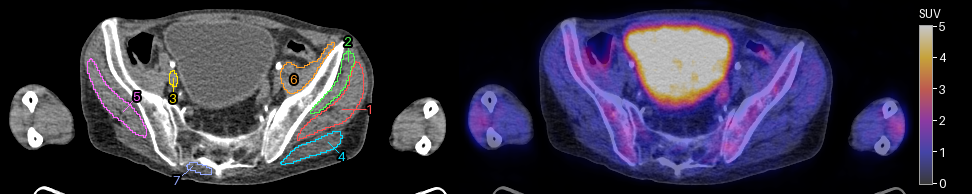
[18F]FDG PET/CT, axial slice; CT on the left, PET fused with CT on the right.
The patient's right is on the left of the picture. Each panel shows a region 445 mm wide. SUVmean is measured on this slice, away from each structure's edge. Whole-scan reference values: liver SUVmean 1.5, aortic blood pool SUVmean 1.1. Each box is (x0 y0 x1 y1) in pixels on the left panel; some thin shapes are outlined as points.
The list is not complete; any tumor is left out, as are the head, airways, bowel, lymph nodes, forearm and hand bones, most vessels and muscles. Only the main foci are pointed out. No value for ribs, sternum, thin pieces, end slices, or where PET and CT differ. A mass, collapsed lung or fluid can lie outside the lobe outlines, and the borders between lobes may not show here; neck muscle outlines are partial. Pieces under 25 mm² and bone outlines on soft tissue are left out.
Pelvic level.
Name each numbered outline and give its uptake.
1: left gluteus medius, mean SUV 1.0
2: left gluteus minimus, mean SUV 1.0
3: right iliac vein
4: left gluteus maximus, mean SUV 0.6
5: right gluteus medius, mean SUV 0.8
6: left iliopsoas muscle, mean SUV 0.9
7: right paraspinal muscles
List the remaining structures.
Bladder: (167 21 272 102); peak above the display maximum of SUV 5
Left iliac artery: (277 62 282 69)
Right iliac artery: (170 61 174 66)
Left iliac vein: (272 73 280 92)
Right gluteus maximus: outline 113,125 125,128 145,142 156,158 146,157 121,141 113,132; mean SUV 0.7
Right gluteus minimus: outline 100,38 103,42 106,66 129,98 121,95 104,80 97,58 97,44
Right iliopsoas muscle: (123 51 166 92); mean SUV 1.2
Left iliac bone: outline 341,42 343,49 330,89 303,116 282,152 274,160 266,161 264,142 278,108 315,77 327,56; mean SUV 1.5
Right iliac bone: outline 107,19 116,19 120,55 129,75 140,87 157,94 165,102 163,109 168,113 174,139 174,155 171,156 174,164 164,160 155,150 137,101 110,69 101,27; mean SUV 1.5
Sacrum: outline 167,102 183,110 183,121 190,130 224,139 257,131 260,119 274,113 266,130 263,154 257,156 254,166 226,167 219,175 215,174 214,167 200,161 189,160 181,164 180,148 175,144 178,138 175,138; mean SUV 1.1